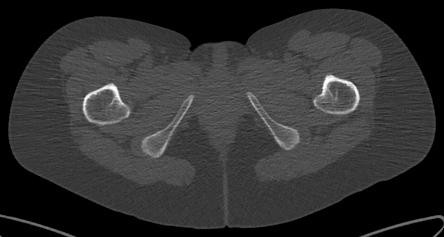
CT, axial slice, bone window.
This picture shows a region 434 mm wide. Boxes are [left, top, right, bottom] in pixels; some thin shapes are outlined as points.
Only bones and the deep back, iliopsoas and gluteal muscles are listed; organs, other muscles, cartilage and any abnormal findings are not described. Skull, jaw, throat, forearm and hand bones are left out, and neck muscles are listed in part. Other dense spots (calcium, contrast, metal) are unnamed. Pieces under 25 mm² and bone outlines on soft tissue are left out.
The slice passes through the pelvis.
[{"structure": "left inferior pubic (ischiopubic) ramus and ischium", "location": "outline 248,91 255,95 271,119 298,131 299,142 295,147 289,150 280,147 246,98 245,92"}, {"structure": "right inferior pubic (ischiopubic) ramus and ischium", "location": "outline 191,94 195,96 170,135 164,151 158,158 143,153 140,145 143,137 169,125 183,100"}, {"structure": "left femur", "location": "[314, 73, 360, 115]"}, {"structure": "right femur", "location": "[82, 83, 129, 125]"}, {"structure": "left gluteus maximus", "location": "[259, 120, 369, 181]"}, {"structure": "right gluteus maximus", "location": "[76, 129, 193, 184]"}, {"structure": "left iliopsoas", "location": "[311, 71, 321, 81]"}]